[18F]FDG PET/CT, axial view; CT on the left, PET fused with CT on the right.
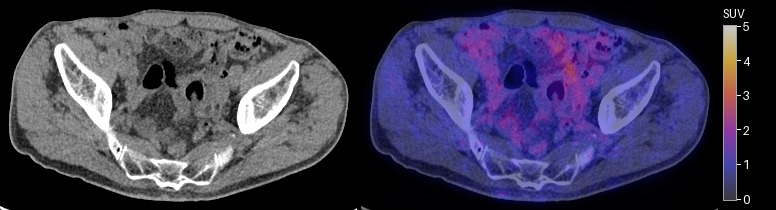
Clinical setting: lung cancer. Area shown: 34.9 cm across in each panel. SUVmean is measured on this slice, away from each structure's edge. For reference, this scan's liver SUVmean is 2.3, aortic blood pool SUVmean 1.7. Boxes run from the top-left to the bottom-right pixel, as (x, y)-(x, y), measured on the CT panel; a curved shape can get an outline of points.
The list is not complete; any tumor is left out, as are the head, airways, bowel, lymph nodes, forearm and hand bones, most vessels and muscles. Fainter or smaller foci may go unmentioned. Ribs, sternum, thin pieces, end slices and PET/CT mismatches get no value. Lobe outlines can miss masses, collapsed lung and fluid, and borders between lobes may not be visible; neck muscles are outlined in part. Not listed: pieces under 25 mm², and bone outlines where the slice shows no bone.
The slice passes through the pelvis.
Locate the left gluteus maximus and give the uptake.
Outline (305, 145) (315, 148) (291, 164) (250, 174) (223, 187) (213, 184) (218, 175) (234, 168) (258, 149); SUVmean about 0.6.
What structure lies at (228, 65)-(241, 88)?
Left external iliac vein.
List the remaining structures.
Right gluteus medius: outline (30, 52) (35, 54) (38, 80) (49, 99) (89, 129) (92, 136) (69, 130) (34, 130) (24, 124) (19, 113) (19, 80) (25, 55); SUVmean about 0.8
Right iliopsoas: (58, 28)-(115, 80); SUVmean about 0.8
Right gluteus minimus: outline (41, 45) (49, 48) (58, 79) (86, 116) (71, 113) (51, 93) (39, 64); SUVmean about 0.7
Left iliopsoas: (239, 45)-(301, 88); SUVmean about 0.8
Left gluteus minimus: outline (307, 68) (317, 69) (318, 76) (306, 105) (280, 127) (267, 130) (268, 123) (295, 99); SUVmean about 0.6
Left ilium: (238, 61)-(298, 133) and (219, 149)-(230, 162); SUVmean about 0.8
Right ilium: outline (61, 43) (106, 81) (110, 91) (109, 125) (120, 143) (120, 153) (111, 151) (107, 134) (65, 87) (54, 56) (54, 49); SUVmean about 0.8
Right iliac vein: (118, 55)-(127, 76)
Sacrum: (121, 146)-(220, 188); SUVmean about 0.7
Left external iliac artery: (236, 61)-(246, 71)
Right gluteus maximus: outline (28, 129) (66, 135) (86, 143) (99, 154) (114, 160) (126, 181) (115, 181) (100, 171) (44, 153) (31, 144); SUVmean about 0.6
Right iliac artery: (108, 48)-(117, 60)
Left gluteus medius: (258, 72)-(338, 147); SUVmean about 0.7